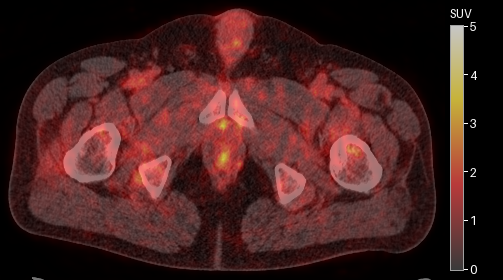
[18F]FDG PET/CT, transverse slice; PET fused with CT.
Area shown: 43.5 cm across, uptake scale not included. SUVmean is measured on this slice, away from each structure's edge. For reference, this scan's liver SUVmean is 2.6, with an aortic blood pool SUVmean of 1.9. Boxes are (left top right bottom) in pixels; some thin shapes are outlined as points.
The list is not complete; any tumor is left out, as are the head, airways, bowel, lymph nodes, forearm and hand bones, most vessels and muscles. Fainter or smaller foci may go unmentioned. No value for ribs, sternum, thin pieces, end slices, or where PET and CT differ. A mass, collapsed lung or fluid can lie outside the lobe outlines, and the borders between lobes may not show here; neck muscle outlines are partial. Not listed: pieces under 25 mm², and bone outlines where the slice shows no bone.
Pelvic level.
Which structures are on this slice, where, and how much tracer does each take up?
The left gluteus maximus is at (245 195 401 250), SUVmean 0.6. The right gluteus maximus is at (37 181 196 250), SUVmean 0.6. Left iliopsoas (331 106 358 133): SUVmean 1.2. Right iliopsoas (97 91 126 120): SUVmean 0.8. The left ischium is at (274 163 306 203), SUVmean 1.2. Left pubic bone, (228 89 256 134), SUVmean 1.7. Right ischium, (139 155 170 197), SUVmean 1.5. Right pubic bone (199 89 226 123): SUVmean 1.3. The left femur is at (329 135 382 191), SUVmean 1.2. The right femur is at (64 123 120 182), SUVmean 1.0.